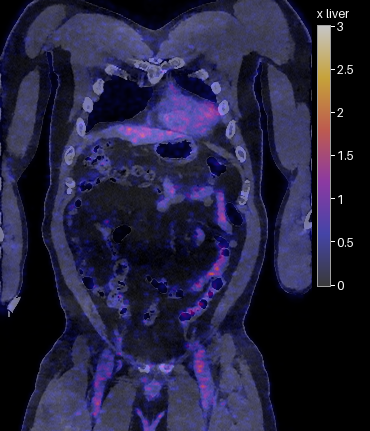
18F-FDG PET/CT, coronal slice; fused image.
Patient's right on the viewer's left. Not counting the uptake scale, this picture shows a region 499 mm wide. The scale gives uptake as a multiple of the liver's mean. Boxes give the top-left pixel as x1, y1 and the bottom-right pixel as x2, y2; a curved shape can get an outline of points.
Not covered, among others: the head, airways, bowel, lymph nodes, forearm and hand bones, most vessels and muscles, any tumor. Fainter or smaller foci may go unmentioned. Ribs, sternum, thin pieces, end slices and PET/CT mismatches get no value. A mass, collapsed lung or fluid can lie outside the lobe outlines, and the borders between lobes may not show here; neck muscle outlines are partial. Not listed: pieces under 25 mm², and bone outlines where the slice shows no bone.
The plane lies in the front part of the trunk.
The liver is at x1=96 y1=124 x2=182 y2=144, here 0.8 times the whole liver's mean. The right middle lobe is at x1=85 y1=82 x2=150 y2=129, mean uptake 0.1 times the liver's. Left upper lobe at x1=175 y1=72 x2=216 y2=100. Right upper lobe at x1=105 y1=74 x2=151 y2=90. Stomach x1=154 y1=136 x2=197 y2=163: mean uptake 0.3 times the liver's. Myocardium at x1=209 y1=109 x2=212 y2=116. Right ventricle, x1=157 y1=90 x2=212 y2=129, mean uptake 0.7 times the liver's. Left external iliac or femoral artery at x1=197 y1=345 x2=205 y2=366. Right femoral artery: x1=99 y1=351 x2=107 y2=365. Left femoral vein: x1=193 y1=354 x2=201 y2=370. Right femoral vein at x1=105 y1=356 x2=112 y2=370. The left pubic bone near the pubic tubercle is at x1=160 y1=364 x2=173 y2=371. Right pubic bone near the pubic tubercle at x1=138 y1=365 x2=148 y2=371. Sternum at x1=147 y1=57 x2=164 y2=83. Right ribs: x1=105 y1=65 x2=113 y2=73 and x1=93 y1=79 x2=102 y2=94 and x1=82 y1=97 x2=92 y2=111 and x1=77 y1=119 x2=84 y2=135 and x1=65 y1=146 x2=73 y2=164. The left ribs are at x1=197 y1=70 x2=207 y2=78 and x1=211 y1=82 x2=219 y2=93 and x1=218 y1=101 x2=228 y2=114 and x1=226 y1=120 x2=234 y2=138 and x1=235 y1=146 x2=245 y2=160.